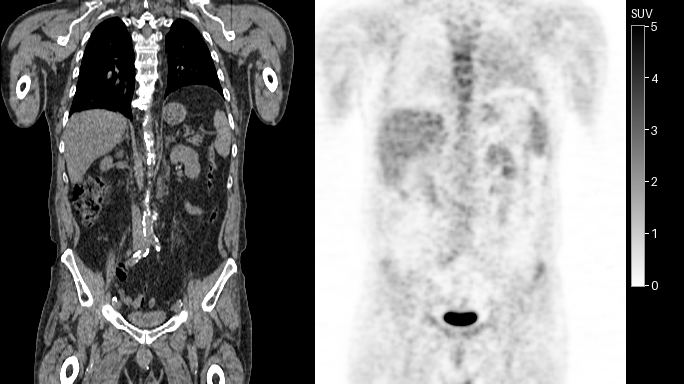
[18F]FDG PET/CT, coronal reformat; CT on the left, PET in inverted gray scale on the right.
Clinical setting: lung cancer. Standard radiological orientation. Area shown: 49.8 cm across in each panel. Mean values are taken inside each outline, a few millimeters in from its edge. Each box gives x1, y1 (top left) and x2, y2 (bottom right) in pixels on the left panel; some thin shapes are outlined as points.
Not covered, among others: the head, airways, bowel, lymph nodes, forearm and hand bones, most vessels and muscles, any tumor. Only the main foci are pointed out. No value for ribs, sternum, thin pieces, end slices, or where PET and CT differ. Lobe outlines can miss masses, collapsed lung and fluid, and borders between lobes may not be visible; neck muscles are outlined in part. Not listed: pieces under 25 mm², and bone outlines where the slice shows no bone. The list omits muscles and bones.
The plane lies in the back part of the trunk.
[{"structure": "left adrenal gland", "location": "x1=164 y1=137 x2=174 y2=147"}, {"structure": "right adrenal gland", "location": "x1=119 y1=127 x2=128 y2=141"}, {"structure": "urinary bladder", "location": "x1=128 y1=311 x2=165 y2=327", "uptake": "peak over SUV 5, where the scale ends"}, {"structure": "left kidney", "location": "x1=170 y1=144 x2=200 y2=177", "uptake": "SUVmean about 2.0, similar to the liver"}, {"structure": "right kidney", "location": "x1=100 y1=155 x2=111 y2=169 and x1=115 y1=150 x2=122 y2=156"}, {"structure": "liver", "location": "x1=64 y1=111 x2=126 y2=183", "uptake": "SUVmean about 1.9"}, {"structure": "left lower lobe", "location": "x1=164 y1=21 x2=222 y2=96", "uptake": "SUVmean about 1.2, below the liver"}, {"structure": "right lower lobe", "location": "x1=70 y1=43 x2=133 y2=119", "uptake": "SUVmean about 0.6, well below the liver"}, {"structure": "right upper lobe", "location": "x1=82 y1=19 x2=130 y2=61", "uptake": "SUVmean about 0.4, well below the liver"}, {"structure": "pancreas", "location": "x1=187 y1=135 x2=202 y2=145"}, {"structure": "spleen", "location": "x1=213 y1=111 x2=229 y2=156", "uptake": "SUVmean about 2.0, similar to the liver"}, {"structure": "stomach", "location": "x1=163 y1=103 x2=185 y2=125", "uptake": "SUVmean about 1.5, below the liver"}, {"structure": "aorta", "location": "x1=143 y1=202 x2=152 y2=233 and x1=143 y1=122 x2=153 y2=158"}, {"structure": "left common iliac artery", "location": "x1=150 y1=236 x2=160 y2=250"}, {"structure": "left external iliac artery", "location": "x1=177 y1=298 x2=181 y2=304"}, {"structure": "right iliac artery", "location": "outline 145,238 151,240 146,254 139,257 132,265 127,265 127,260 142,248", "uptake": "SUVmean about 1.6, below the liver"}, {"structure": "right external iliac artery", "location": "x1=112 y1=296 x2=116 y2=302"}, {"structure": "left external iliac or femoral vein", "location": "x1=173 y1=302 x2=179 y2=312"}, {"structure": "right common iliac vein", "location": "x1=133 y1=240 x2=140 y2=250"}, {"structure": "right external iliac or femoral vein", "location": "x1=114 y1=302 x2=120 y2=308"}, {"structure": "inferior vena cava", "location": "x1=131 y1=204 x2=141 y2=235"}, {"structure": "portal and splenic vein", "location": "x1=184 y1=129 x2=193 y2=136"}]